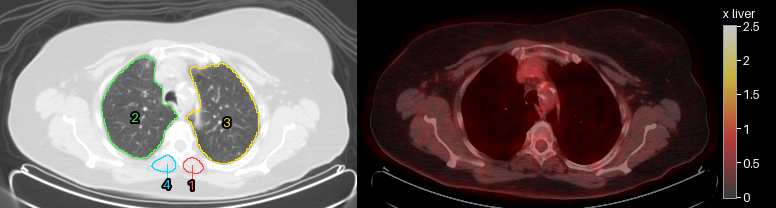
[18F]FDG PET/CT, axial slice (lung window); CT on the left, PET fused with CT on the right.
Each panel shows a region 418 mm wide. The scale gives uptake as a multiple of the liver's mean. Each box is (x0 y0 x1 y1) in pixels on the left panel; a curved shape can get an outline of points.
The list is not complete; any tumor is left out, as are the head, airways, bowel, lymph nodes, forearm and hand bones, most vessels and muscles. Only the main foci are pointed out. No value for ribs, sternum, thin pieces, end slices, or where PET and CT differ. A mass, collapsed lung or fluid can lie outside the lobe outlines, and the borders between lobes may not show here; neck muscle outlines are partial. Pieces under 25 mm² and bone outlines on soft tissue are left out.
The slice passes through the chest.
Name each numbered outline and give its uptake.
1: left deep back muscles, mean uptake 0.4 times the liver's
2: right upper lobe, mean uptake 0.3 times the liver's
3: left upper lobe, mean uptake 0.3 times the liver's
4: right deep back muscles, mean uptake 0.3 times the liver's
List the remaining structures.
Left scapula: outline 290,124 294,126 285,132 280,147 266,160 265,163 269,171 264,173 255,169 236,174 239,169 262,163 281,143 284,127
Right scapula: outline 64,116 74,119 76,135 93,154 104,154 113,160 120,161 121,166 102,160 97,160 93,167 88,166 86,163 89,157 88,152 77,140 73,126 64,120
Sternum: (160 44 206 61)
Vertebrae (parts of two levels): (170 122 187 132) and (159 129 194 163)
Right ribs: (99 75 112 94) and (96 113 101 128) and (103 140 119 157)
Left ribs: (213 56 218 61) and (241 76 254 94) and (259 106 264 118) and (260 123 267 135) and outline 256,146 257,149 253,156 247,162 232,170 207,166 203,160 218,165 229,165 240,160